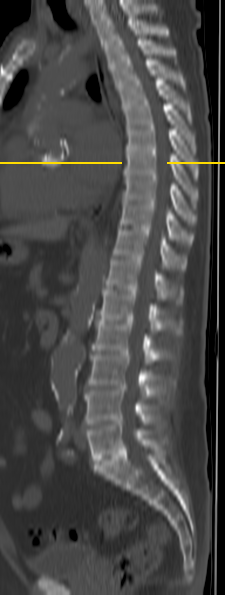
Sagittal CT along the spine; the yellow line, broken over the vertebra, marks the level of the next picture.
The line runs through the body of T8.
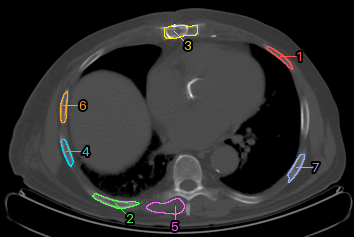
CT, axial slice, bone window.
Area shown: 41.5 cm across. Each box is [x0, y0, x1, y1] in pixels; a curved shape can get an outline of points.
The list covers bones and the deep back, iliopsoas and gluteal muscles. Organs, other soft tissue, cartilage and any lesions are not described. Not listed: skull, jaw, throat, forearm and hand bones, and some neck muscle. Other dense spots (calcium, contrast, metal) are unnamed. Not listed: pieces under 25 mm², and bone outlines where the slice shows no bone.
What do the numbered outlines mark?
1: left rib 5
2: right rib 8
3: sternum
4: right rib 7
5: right paraspinal muscles
6: right rib 6
7: left rib 7
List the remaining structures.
Part of T7: [186, 203, 189, 214]
T8: [160, 155, 217, 200]
Left rib 6: [301, 102, 308, 136]
Left rib 8: outline 219,186 226,190 237,192 242,196 257,197 257,202 247,203 225,196 219,191
Right rib 5: [79, 50, 101, 70]
Left paraspinal muscles: [192, 197, 231, 213]